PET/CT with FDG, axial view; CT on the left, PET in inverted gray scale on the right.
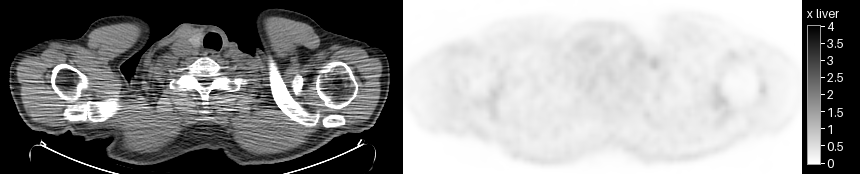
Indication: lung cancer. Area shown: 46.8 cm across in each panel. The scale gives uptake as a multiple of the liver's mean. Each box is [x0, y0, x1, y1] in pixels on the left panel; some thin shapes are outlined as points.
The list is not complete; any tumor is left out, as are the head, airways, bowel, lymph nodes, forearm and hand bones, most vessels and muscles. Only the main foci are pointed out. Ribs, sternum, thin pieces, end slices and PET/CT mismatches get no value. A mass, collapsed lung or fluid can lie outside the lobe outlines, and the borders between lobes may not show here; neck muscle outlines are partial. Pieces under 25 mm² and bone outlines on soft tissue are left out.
Lower neck and top of the chest.
[{"structure": "left thyroid lobe", "location": "[223, 37, 227, 46]"}, {"structure": "right thyroid lobe", "location": "[190, 33, 203, 47]"}, {"structure": "left deep back muscles", "location": "[212, 93, 233, 118]", "uptake": "mean uptake 0.4 times the liver's"}, {"structure": "right deep back muscles", "location": "[174, 92, 197, 116]", "uptake": "mean uptake 0.4 times the liver's"}, {"structure": "left clavicle", "location": "outline 274,71 297,103 307,112 318,114 314,124 303,124 281,108 271,84", "uptake": "mean uptake 0.3 times the liver's"}, {"structure": "right clavicle", "location": "[87, 98, 116, 120]"}, {"structure": "left humerus", "location": "[316, 62, 357, 108]", "uptake": "mean uptake 0.1 times the liver's"}, {"structure": "right humerus", "location": "[51, 64, 87, 102]", "uptake": "mean uptake 0.3 times the liver's"}, {"structure": "left scapula", "location": "[322, 113, 344, 126] and [294, 78, 301, 92]", "uptake": "mean uptake 0.3 times the liver's"}, {"structure": "right scapula", "location": "[65, 97, 87, 120]", "uptake": "mean uptake 0.4 times the liver's"}, {"structure": "vertebrae (parts of two levels)", "location": "[174, 58, 236, 76] and [170, 77, 194, 88] and [216, 78, 239, 91] and outline 194,81 203,88 207,88 215,81 219,84 219,87 210,90 206,103 204,103 205,101 200,93 191,85", "uptake": "mean uptake 0.6 times the liver's"}, {"structure": "left rib", "location": "[238, 79, 245, 82]"}]